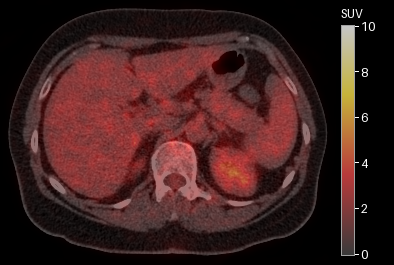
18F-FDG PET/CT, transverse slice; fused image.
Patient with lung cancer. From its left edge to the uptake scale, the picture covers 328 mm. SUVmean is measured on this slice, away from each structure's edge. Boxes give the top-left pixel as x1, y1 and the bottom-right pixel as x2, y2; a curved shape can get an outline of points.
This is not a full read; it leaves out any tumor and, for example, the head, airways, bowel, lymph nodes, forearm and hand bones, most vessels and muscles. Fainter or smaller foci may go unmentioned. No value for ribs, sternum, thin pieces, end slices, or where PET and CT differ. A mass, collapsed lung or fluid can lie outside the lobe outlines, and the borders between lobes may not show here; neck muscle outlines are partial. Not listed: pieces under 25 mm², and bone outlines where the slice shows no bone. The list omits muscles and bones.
Abdomen.
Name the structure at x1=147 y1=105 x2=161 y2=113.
Portal or splenic vein.
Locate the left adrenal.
At x1=213 y1=121 x2=229 y2=133.
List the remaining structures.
Aorta: x1=185 y1=118 x2=207 y2=140; mean SUV 2.3, similar to the liver
Liver: x1=43 y1=44 x2=230 y2=197; mean SUV 2.2
Right kidney: x1=131 y1=157 x2=144 y2=177
Right adrenal: x1=144 y1=126 x2=158 y2=136
Left kidney: x1=210 y1=146 x2=256 y2=196; mean SUV 3.3, above the liver
Pancreas: x1=199 y1=89 x2=261 y2=131; mean SUV 2.2, similar to the liver
Stomach with its contents: x1=205 y1=49 x2=246 y2=90; mean SUV 0.9, below the liver
IVC: x1=151 y1=114 x2=176 y2=128; mean SUV 1.9, similar to the liver
Spleen: x1=245 y1=75 x2=296 y2=168; mean SUV 2.3, similar to the liver
On PET there is increased uptake at x1=220 y1=163 x2=247 y2=183, in or next to the left kidney (SUV up to 5.0 here).